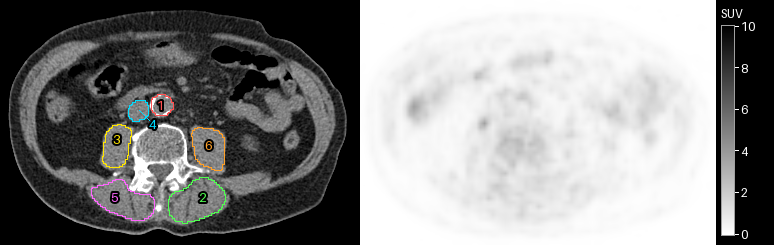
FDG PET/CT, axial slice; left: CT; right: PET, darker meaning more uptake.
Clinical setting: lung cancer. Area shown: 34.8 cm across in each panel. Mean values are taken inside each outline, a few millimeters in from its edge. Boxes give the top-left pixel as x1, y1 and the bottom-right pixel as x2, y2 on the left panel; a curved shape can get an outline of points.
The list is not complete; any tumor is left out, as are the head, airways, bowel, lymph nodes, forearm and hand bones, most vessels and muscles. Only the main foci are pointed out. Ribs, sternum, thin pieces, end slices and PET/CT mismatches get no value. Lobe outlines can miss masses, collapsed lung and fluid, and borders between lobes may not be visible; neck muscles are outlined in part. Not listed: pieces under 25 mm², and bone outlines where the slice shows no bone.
Abdomen.
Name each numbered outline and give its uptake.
1: aorta, mean SUV 1.1
2: left paraspinal muscles, mean SUV 0.9
3: right psoas muscle, mean SUV 0.9
4: IVC, mean SUV 1.0
5: right paraspinal muscles, mean SUV 0.9
6: left psoas muscle, mean SUV 0.9
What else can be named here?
Left kidney: x1=245 y1=137 x2=253 y2=149
Vertebrae (parts of two levels): x1=129 y1=124 x2=202 y2=190 and x1=139 y1=179 x2=153 y2=190 and x1=169 y1=182 x2=178 y2=189; mean SUV 1.9